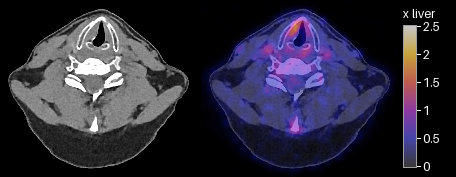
[18F]FDG PET/CT, axial slice; CT on the left, PET fused with CT on the right.
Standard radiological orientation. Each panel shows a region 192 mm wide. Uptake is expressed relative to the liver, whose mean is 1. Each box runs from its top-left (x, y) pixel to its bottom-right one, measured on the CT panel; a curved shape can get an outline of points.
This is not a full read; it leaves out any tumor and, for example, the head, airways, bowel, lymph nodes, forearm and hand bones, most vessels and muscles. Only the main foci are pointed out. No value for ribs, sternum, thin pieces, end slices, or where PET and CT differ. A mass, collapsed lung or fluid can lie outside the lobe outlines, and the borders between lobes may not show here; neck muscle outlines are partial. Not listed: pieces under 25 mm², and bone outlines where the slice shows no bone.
The slice passes through the lower neck.
| Structure | Location | Uptake |
|---|---|---|
| right thyroid lobe | (70, 41) to (75, 51) | - |
| left deep back muscles (part) | (103, 99) to (129, 124) | mean uptake 0.3 times the liver's |
| right deep back muscles (part) | (60, 98) to (83, 120) | mean uptake 0.3 times the liver's |
| cervical vertebrae (parts of two levels) | (67, 55) to (120, 76) and outline (116, 74) (123, 75) (123, 80) (108, 86) (101, 95) (97, 104) (97, 129) (90, 133) (88, 126) (91, 104) (84, 89) (95, 94) (101, 90) (108, 78) and (65, 75) to (81, 83) and (65, 81) to (78, 86) | mean uptake 0.7 times the liver's |